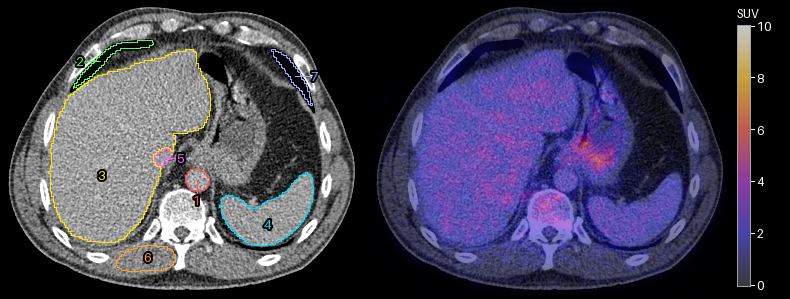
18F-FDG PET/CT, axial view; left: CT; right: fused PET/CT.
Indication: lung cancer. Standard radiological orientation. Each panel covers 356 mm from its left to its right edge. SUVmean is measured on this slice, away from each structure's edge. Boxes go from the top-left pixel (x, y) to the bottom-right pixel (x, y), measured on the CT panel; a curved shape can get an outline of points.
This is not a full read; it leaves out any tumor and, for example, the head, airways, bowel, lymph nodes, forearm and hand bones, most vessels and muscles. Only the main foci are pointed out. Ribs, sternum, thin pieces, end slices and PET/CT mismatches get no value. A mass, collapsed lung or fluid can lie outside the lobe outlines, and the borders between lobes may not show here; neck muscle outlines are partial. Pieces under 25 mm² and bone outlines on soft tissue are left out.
Level of the lung bases and upper abdomen.
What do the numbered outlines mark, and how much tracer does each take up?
1: aorta, SUVmean 2.2
2: right middle lobe
3: liver, SUVmean 2.5
4: spleen, SUVmean 2.3
5: inferior vena cava
6: right deep back muscles, SUVmean 1.0
7: left upper lobe
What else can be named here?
Stomach: (196, 51) to (266, 185); SUVmean 2.6; in or next to it: peak SUV 5.8 in this picture
Left deep back muscles: (187, 248) to (249, 275); SUVmean 0.8
Vertebrae (parts of two levels): (159, 189) to (204, 241) and (162, 239) to (190, 268); SUVmean 3.2
Right ribs: (70, 46) to (96, 79) and (44, 115) to (53, 145) and (40, 180) to (49, 210) and (143, 219) to (160, 240) and (54, 228) to (70, 247) and (88, 252) to (109, 262)
Left ribs: (294, 55) to (313, 90) and (321, 123) to (329, 150) and (322, 175) to (330, 196) and (205, 217) to (223, 244) and (298, 220) to (315, 242) and (257, 256) to (278, 265)